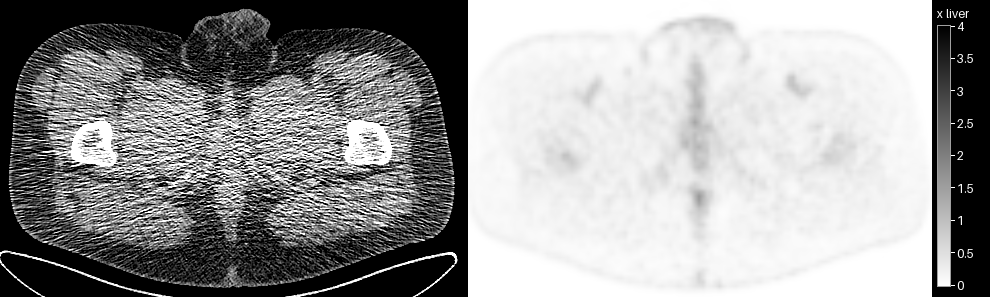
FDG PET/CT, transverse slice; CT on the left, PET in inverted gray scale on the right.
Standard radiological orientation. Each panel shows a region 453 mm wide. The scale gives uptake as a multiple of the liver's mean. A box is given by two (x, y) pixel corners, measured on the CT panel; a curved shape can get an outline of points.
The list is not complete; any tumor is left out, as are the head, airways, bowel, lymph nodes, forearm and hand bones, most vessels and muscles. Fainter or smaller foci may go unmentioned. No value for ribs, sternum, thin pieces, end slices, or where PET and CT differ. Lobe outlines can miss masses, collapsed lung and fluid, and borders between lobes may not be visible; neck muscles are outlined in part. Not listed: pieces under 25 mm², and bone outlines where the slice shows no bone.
Upper thighs.
Left gluteus maximus (273, 176)-(410, 243): mean uptake 0.2 times the liver's. Right gluteus maximus (59, 176)-(187, 244): mean uptake 0.2 times the liver's. The right inferior pubic (ischiopubic) ramus and ischium are at (184, 168)-(195, 178). Left femur, (345, 119)-(392, 164), mean uptake 0.5 times the liver's. Right femur (70, 120)-(116, 166): mean uptake 0.5 times the liver's.